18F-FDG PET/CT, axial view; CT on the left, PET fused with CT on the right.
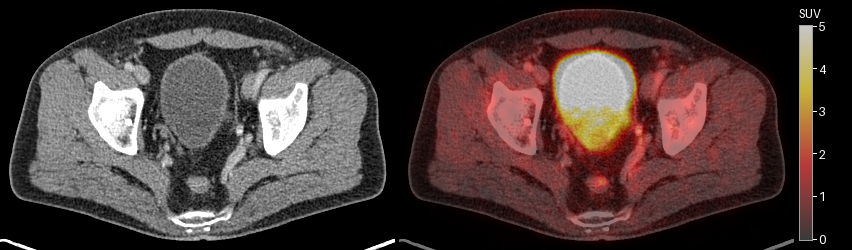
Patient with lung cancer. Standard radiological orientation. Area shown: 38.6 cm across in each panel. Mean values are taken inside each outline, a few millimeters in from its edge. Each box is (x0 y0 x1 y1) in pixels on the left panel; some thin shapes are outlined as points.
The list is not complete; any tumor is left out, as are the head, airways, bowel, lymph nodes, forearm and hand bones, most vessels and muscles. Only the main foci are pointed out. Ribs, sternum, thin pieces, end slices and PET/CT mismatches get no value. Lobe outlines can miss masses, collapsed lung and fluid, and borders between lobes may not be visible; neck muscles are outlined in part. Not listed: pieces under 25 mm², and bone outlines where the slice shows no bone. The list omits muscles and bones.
Pelvic level.
Urinary bladder, (160 55 227 125), peak above SUV 5, the top of the scale. Left external iliac artery: (255 68 268 92). Right external iliac or femoral artery at (124 62 133 71). Left external iliac vein, (241 73 256 98), SUVmean 1.0. The right external iliac or femoral vein is at (134 65 149 83).